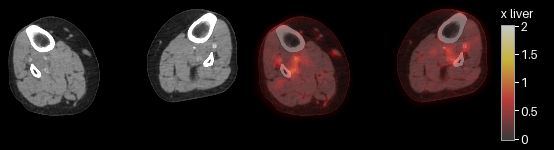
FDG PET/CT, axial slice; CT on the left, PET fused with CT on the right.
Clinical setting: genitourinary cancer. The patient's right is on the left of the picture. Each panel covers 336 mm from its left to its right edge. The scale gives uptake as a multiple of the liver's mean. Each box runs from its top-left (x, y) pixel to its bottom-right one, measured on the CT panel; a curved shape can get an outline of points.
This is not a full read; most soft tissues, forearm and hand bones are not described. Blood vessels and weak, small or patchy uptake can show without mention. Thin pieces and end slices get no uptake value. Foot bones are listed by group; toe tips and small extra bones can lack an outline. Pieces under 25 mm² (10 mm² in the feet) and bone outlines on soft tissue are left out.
Lower legs.
Left fibula: (204, 53) to (213, 66). Right fibula at (30, 64) to (40, 77). Left tibia (188, 13) to (216, 43): mean uptake 0.1 times the liver's. The right tibia is at (26, 25) to (53, 52), mean uptake 0.1 times the liver's.